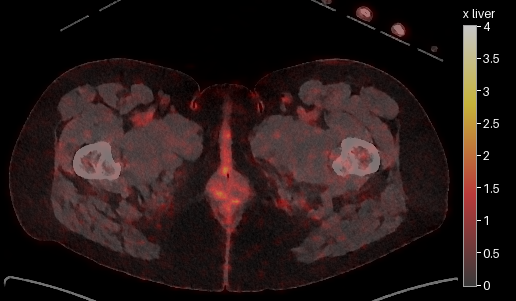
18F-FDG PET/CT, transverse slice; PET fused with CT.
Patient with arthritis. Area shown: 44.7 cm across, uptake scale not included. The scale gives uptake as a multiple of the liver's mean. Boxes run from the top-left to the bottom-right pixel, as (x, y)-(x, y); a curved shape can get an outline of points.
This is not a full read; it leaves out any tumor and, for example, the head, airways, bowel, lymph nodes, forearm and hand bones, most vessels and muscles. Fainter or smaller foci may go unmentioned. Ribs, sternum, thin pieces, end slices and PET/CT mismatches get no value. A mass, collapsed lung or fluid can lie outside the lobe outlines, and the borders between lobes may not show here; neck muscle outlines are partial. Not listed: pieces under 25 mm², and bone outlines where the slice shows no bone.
Upper thighs.
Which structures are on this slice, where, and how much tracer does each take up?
The left gluteus maximus is at (302, 184)-(401, 258), about 0.2 x liver. The right gluteus maximus is at (53, 182)-(153, 255), about 0.2 x liver. Left femur (334, 137)-(380, 176): about 0.5 x liver. Right femur (72, 141)-(121, 179): about 0.3 x liver.